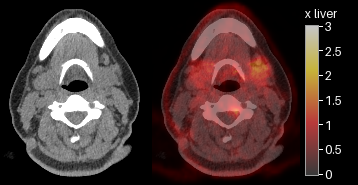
[18F]FDG PET/CT, axial view; left: CT; right: fused PET/CT.
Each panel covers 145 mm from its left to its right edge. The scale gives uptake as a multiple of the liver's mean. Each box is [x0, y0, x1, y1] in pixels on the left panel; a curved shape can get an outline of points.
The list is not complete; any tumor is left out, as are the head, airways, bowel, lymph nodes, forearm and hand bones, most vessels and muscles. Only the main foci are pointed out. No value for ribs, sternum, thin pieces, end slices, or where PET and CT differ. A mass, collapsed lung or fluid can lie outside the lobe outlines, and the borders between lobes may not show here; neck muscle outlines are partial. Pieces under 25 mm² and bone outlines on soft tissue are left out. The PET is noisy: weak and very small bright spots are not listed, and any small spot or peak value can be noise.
Level of the middle cervical spine.
Cervical vertebra [49, 95, 100, 128] and [96, 102, 102, 108]: mean uptake 0.7 times the liver's.